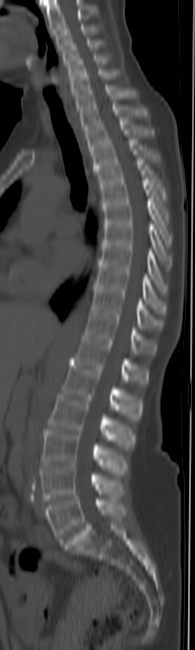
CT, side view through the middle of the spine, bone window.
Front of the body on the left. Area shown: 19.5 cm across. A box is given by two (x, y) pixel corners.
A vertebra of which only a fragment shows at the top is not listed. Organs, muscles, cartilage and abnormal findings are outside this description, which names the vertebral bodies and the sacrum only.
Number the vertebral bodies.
[{"structure": "C2", "location": "(46, 0)-(67, 34) (only partly shown)"}, {"structure": "C3", "location": "(56, 30)-(72, 46)"}, {"structure": "C4", "location": "(62, 48)-(78, 61)"}, {"structure": "C5", "location": "(68, 63)-(85, 75)"}, {"structure": "C6", "location": "(70, 75)-(89, 91)"}, {"structure": "C7", "location": "(75, 93)-(94, 109)"}, {"structure": "T1", "location": "(80, 110)-(100, 126)"}, {"structure": "T2", "location": "(86, 129)-(108, 145)"}, {"structure": "T3", "location": "(93, 145)-(115, 164)"}, {"structure": "T4", "location": "(97, 165)-(122, 184)"}, {"structure": "T5", "location": "(101, 185)-(127, 204)"}, {"structure": "T6", "location": "(105, 205)-(132, 224)"}, {"structure": "T7", "location": "(105, 225)-(132, 244)"}, {"structure": "T8", "location": "(101, 245)-(132, 269)"}, {"structure": "T9", "location": "(96, 270)-(128, 289)"}, {"structure": "T10", "location": "(92, 290)-(122, 314)"}, {"structure": "T11", "location": "(85, 315)-(118, 339)"}, {"structure": "T12", "location": "(77, 345)-(109, 366)"}, {"structure": "L1", "location": "(64, 370)-(99, 395)"}, {"structure": "L2", "location": "(51, 399)-(86, 429)"}, {"structure": "L3", "location": "(43, 435)-(78, 459)"}, {"structure": "L4", "location": "(41, 465)-(75, 494)"}, {"structure": "L5", "location": "(46, 500)-(83, 529)"}, {"structure": "sacrum and coccyx", "location": "(61, 520)-(163, 639)"}]